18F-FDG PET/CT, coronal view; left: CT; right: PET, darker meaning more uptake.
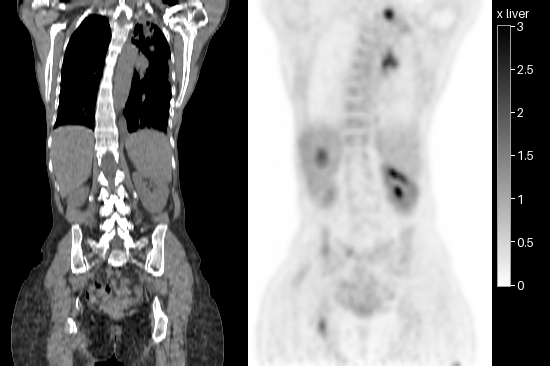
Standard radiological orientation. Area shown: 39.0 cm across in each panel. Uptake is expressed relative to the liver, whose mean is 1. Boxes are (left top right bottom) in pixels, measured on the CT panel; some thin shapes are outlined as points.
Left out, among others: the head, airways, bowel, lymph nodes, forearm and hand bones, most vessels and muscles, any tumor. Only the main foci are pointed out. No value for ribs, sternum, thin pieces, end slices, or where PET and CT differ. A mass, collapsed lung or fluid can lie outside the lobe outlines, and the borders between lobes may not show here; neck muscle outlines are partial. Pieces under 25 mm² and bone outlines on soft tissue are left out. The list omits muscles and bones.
The plane lies in the back part of the trunk.
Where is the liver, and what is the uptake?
At (51 125 93 196); here 1.0 times the whole liver's mean.
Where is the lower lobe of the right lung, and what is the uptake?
At (54 56 103 127); about 0.3 x liver.
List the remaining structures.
Lower lobe of the left lung: (124 59 170 134); about 0.4 x liver
Upper lobe of the right lung: (63 16 110 71); about 0.3 x liver
Spleen: (127 131 170 180); about 0.8 x liver
Right kidney: (73 188 87 199)
Left kidney: (135 175 168 212); about 1.4 x liver
Aorta: (114 44 137 108); about 0.8 x liver
Upper lobe of the left lung: (132 22 170 62); about 0.5 x liver
Increased uptake in or close to the left kidney lies at (141 169 157 180) and (146 188 154 196); brightest of these: peak above the display maximum of 3 x liver.
A focus of increased uptake lies in the lower neck or upper chest, left of the midline, next to a left rib, at (136 9 146 21); up to 2.8 x liver. A focus of increased uptake lies in the chest, left of the midline, next to the lower lobe of the left lung and the upper lobe of the left lung, at (136 53 148 68); up to 2.3 x liver.